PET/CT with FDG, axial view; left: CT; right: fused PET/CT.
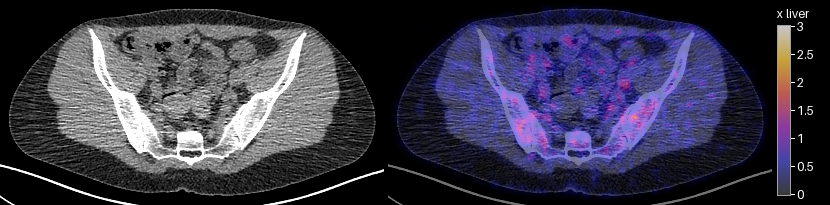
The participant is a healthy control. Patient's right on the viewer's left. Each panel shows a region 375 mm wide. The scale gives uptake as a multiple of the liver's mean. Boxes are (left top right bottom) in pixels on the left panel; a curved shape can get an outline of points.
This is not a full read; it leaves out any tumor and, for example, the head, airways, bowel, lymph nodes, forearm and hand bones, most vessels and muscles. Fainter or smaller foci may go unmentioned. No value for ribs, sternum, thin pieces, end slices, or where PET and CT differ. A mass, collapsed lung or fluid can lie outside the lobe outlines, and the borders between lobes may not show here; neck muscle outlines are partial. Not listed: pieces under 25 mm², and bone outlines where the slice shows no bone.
The slice passes through the pelvis.
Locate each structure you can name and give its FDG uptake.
| Structure | Location | Uptake |
|---|---|---|
| right iliac artery | (142 57 151 65) | - |
| left iliac vein | (232 70 243 84) | - |
| right iliac vein | (147 65 157 78) | - |
| left deep back muscles | (204 160 218 169) | - |
| right deep back muscles | (164 159 184 166) | - |
| left gluteus maximus | outline 322,113 328,116 328,124 314,141 276,150 238,169 233,167 233,162 259,140 279,131 291,130 | mean uptake 0.3 times the liver's |
| right gluteus maximus | outline 62,108 114,134 143,154 154,169 136,169 100,145 67,132 58,119 58,111 | mean uptake 0.3 times the liver's |
| left gluteus medius | (272 46 335 125) | mean uptake 0.4 times the liver's |
| right gluteus medius | outline 68,42 77,46 81,78 90,92 114,114 120,129 108,129 87,113 61,104 51,95 51,73 59,53 | mean uptake 0.4 times the liver's |
| left gluteus minimus | outline 305,42 317,46 311,69 300,87 282,98 295,78 299,53 | mean uptake 0.3 times the liver's |
| right gluteus minimus | outline 82,37 89,40 92,69 109,101 91,89 82,75 78,59 | mean uptake 0.3 times the liver's |
| left iliopsoas | (239 34 295 92) | mean uptake 0.4 times the liver's |
| right iliopsoas | (102 36 147 90) | mean uptake 0.5 times the liver's |
| left ilium | outline 302,34 294,78 272,103 258,132 239,147 242,106 279,78 296,39 | mean uptake 0.9 times the liver's |
| right ilium | outline 90,30 100,40 107,72 122,90 134,96 140,108 143,126 140,150 128,139 113,97 96,73 | mean uptake 0.9 times the liver's |
| sacrum | outline 239,110 235,136 238,149 223,158 205,156 188,164 175,156 156,158 144,150 142,114 151,123 160,144 174,150 178,134 187,131 200,134 204,148 217,145 225,126 | mean uptake 0.8 times the liver's |